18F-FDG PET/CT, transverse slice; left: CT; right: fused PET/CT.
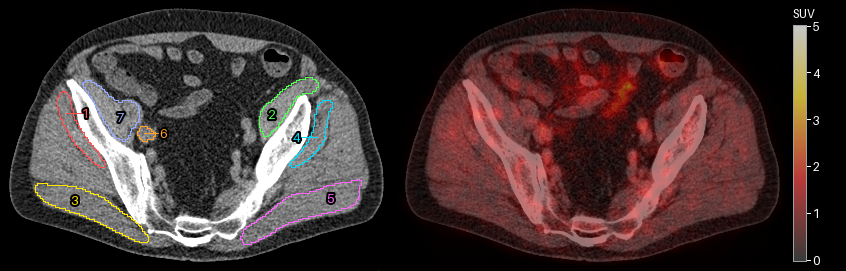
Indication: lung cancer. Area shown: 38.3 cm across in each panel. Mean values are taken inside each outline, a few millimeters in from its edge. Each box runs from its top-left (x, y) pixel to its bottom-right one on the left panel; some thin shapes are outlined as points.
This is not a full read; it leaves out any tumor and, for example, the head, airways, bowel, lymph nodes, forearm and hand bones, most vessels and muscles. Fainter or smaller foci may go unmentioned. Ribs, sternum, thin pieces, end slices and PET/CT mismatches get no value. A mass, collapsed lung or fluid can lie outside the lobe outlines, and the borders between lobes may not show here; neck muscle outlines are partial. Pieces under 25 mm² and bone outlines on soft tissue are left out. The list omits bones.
Pelvic level.
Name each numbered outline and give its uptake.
1: right gluteus minimus, SUVmean 1.0
2: left iliopsoas, SUVmean 0.8
3: right gluteus maximus, SUVmean 0.6
4: left gluteus minimus, SUVmean 0.8
5: left gluteus maximus, SUVmean 0.7
6: right iliac vein
7: right iliopsoas, SUVmean 0.9
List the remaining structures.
Left iliac artery: (242, 117) to (250, 128)
Left iliac vein: (243, 128) to (256, 144)
Left gluteus medius: (286, 102) to (362, 188); SUVmean 0.8
Right gluteus medius: (32, 103) to (111, 190); SUVmean 0.9